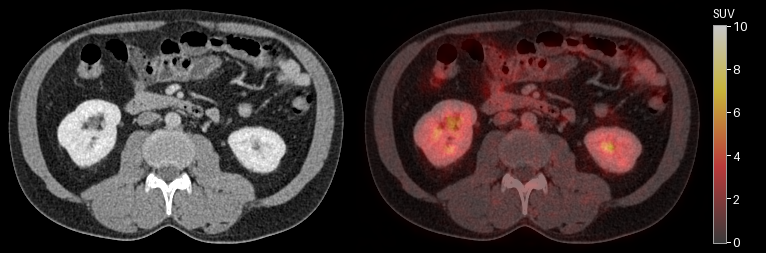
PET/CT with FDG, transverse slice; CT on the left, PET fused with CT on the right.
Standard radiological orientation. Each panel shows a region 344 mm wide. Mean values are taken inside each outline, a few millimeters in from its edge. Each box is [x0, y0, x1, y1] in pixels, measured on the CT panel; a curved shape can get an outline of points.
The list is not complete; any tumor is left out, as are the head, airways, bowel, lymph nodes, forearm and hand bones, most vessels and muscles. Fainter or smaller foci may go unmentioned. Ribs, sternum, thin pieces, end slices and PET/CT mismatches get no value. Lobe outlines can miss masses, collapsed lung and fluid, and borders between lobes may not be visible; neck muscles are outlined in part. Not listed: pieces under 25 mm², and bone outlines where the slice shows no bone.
Abdominal level.
Left kidney, [228, 127, 284, 172], mean SUV 2.8. Right kidney, [58, 100, 120, 165], mean SUV 2.9. The pancreas is at [142, 92, 166, 105]. Aorta: [164, 112, 180, 126]. The IVC is at [138, 112, 157, 125]. Left paraspinal muscles, [176, 186, 238, 229], mean SUV 0.8. Right paraspinal muscles, [95, 186, 163, 228], mean SUV 0.7. Left psoas muscle [195, 136, 218, 175]: mean SUV 0.9. The right psoas muscle is at [121, 132, 143, 175], mean SUV 0.8. Vertebrae (parts of two levels) at [145, 173, 152, 191] and [182, 173, 191, 192] and outline 153,178 163,181 167,186 181,178 183,180 184,188 176,188 172,193 169,214 164,193 158,186 152,186.
On PET there is increased uptake at [247, 143, 257, 151], in or next to the left kidney (SUV up to 6.6 here). On PET there is increased uptake at [92, 117, 100, 129], in or next to the right kidney (SUV up to 5.4 here).